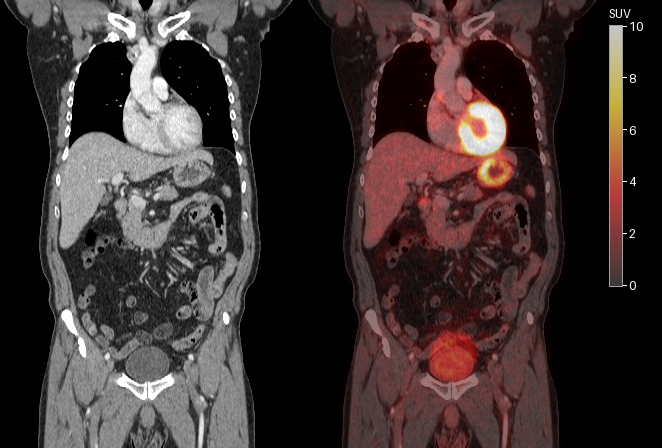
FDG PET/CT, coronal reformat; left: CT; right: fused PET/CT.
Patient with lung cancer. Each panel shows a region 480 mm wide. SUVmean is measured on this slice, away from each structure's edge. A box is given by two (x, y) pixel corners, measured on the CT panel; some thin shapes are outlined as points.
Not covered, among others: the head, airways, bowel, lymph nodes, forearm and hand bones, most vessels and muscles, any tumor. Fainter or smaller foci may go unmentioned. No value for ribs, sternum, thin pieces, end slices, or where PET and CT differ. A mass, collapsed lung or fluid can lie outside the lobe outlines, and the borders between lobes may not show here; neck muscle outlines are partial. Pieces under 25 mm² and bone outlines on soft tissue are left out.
The plane lies in the middle of the trunk.
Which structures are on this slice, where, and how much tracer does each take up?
| Structure | Location | Uptake |
|---|---|---|
| urinary bladder | (126, 349)-(169, 381) | peak SUV 4.6 in this picture |
| gallbladder | (100, 195)-(109, 205) | - |
| liver | outline (87, 133) (104, 133) (120, 142) (123, 146) (128, 146) (149, 156) (187, 156) (192, 152) (201, 150) (202, 152) (207, 152) (212, 160) (211, 162) (201, 158) (184, 160) (166, 170) (157, 171) (142, 181) (131, 181) (128, 171) (119, 171) (111, 177) (96, 179) (95, 183) (102, 184) (105, 192) (98, 202) (93, 215) (83, 225) (76, 239) (71, 245) (63, 248) (59, 243) (62, 220) (60, 186) (63, 169) (70, 153) (70, 146) | SUVmean 2.0 |
| left lower lobe | (209, 141)-(234, 153) | - |
| right lower lobe | (70, 116)-(123, 145) | SUVmean 0.5 |
| right middle lobe | (72, 90)-(128, 134) | SUVmean 0.4 |
| left upper lobe | (160, 41)-(233, 145) | SUVmean 0.4 |
| right upper lobe | (74, 41)-(130, 91) | SUVmean 0.4 |
| pancreas | (117, 199)-(144, 239) and (159, 184)-(177, 200) | SUVmean 1.7 |
| stomach | (173, 159)-(209, 186) | SUVmean 5.1 |
| left thyroid lobe | (150, 0)-(160, 16) | SUVmean 1.4 |
| right thyroid lobe | (131, 0)-(143, 14) and (145, 7)-(149, 16) | - |
| myocardium | (157, 101)-(203, 153) | above SUV 10, the top of the scale |
| right atrium | (120, 94)-(146, 147) | SUVmean 2.1 |
| left ventricle | (167, 109)-(197, 147) and (159, 109)-(162, 113) | above SUV 10, the top of the scale |
| right ventricle | (141, 116)-(166, 153) | SUVmean 3.4 |
| aorta | (129, 47)-(159, 111) | SUVmean 1.7 |
| left external iliac or femoral artery | (188, 352)-(192, 361) | - |
| right external iliac artery | (104, 352)-(109, 359) | - |
| left external iliac or femoral vein | (183, 360)-(193, 391) | - |
| right external iliac or femoral vein | (107, 358)-(112, 370) | - |
| portal and splenic vein | (96, 172)-(123, 186) and (130, 195)-(145, 207) and (153, 193)-(159, 200) | SUVmean 1.6 |
| pulmonary artery | (151, 77)-(167, 98) | SUVmean 2.0 |
| right gluteus minimus | (68, 341)-(69, 346) | - |
| left iliopsoas | (196, 322)-(222, 395) | SUVmean 0.9 |
| right iliopsoas | (75, 330)-(103, 404) | SUVmean 0.9 |
| left pubic bone | (148, 373)-(172, 398) | SUVmean 1.3 |
| left ilium | (223, 311)-(228, 323) | - |
| right pubic bone | (117, 373)-(145, 398) | SUVmean 1.1 |
| right ilium | (61, 309)-(76, 335) and (77, 337)-(85, 355) | SUVmean 0.8 |
| left clavicle | (158, 11)-(189, 36) | SUVmean 0.9 |
| right clavicle | (108, 13)-(134, 36) | SUVmean 1.7 |
| right ribs | (104, 34)-(118, 42) and (89, 45)-(95, 51) and (76, 64)-(79, 72) and (70, 82)-(73, 91) and (68, 97)-(72, 106) and (66, 112)-(71, 121) and (65, 127)-(69, 136) and (63, 148)-(67, 160) and (56, 174)-(59, 185) and (54, 206)-(58, 215) | - |
| left ribs | (178, 30)-(191, 38) and (202, 45)-(207, 50) and (218, 60)-(223, 66) and (225, 75)-(229, 85) and (228, 94)-(233, 102) and (230, 111)-(234, 119) and (232, 129)-(236, 140) and (237, 154)-(240, 164) and (242, 182)-(244, 192) | - |
On PET there is increased uptake at (130, 358)-(139, 372), (137, 339)-(147, 348) and (142, 351)-(158, 365), in or next to the urinary bladder (brightest of these: peak SUV 4.7 in this picture).